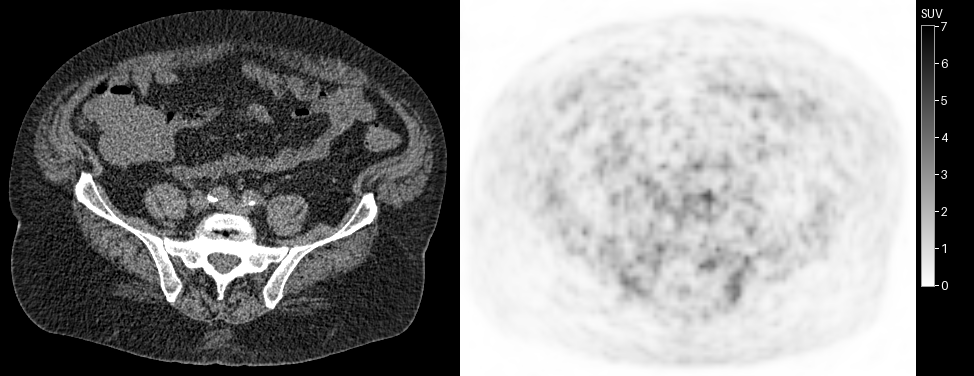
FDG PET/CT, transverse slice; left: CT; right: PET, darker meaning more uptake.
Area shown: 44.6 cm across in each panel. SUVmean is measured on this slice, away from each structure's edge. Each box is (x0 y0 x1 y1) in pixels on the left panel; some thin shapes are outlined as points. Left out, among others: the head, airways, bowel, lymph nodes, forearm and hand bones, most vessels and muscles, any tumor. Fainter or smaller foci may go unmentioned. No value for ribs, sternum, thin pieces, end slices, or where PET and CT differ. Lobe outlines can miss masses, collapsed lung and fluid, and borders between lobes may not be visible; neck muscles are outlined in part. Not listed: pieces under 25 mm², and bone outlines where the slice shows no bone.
Pelvic level.
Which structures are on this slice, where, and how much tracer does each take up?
Left iliac artery, (242 190 263 205), SUVmean about 3.5. Right common iliac artery: (207 186 228 200). Left iliac vein (221 198 252 216): SUVmean about 2.1. The right common iliac vein is at (190 192 208 211), SUVmean about 2.6. The left deep back muscles are at (227 283 260 320), SUVmean about 1.1. Right deep back muscles (181 278 214 317): SUVmean about 1.1. Left gluteus maximus: (299 297 325 309). Right gluteus maximus, (119 281 155 300), SUVmean about 0.4. The left gluteus medius is at (289 226 375 289), SUVmean about 1.1. The right gluteus medius is at (76 209 157 280), SUVmean about 1.2. Left psoas (265 195 306 234): SUVmean about 1.5. The left iliacus is at outline 353,200 357,203 351,217 337,231 308,242 290,242 290,238 316,224 335,223, SUVmean about 0.9. Right psoas (147 184 184 219): SUVmean about 1.6. Right iliacus: (121 215 164 234). Left ilium outline 364,193 372,193 374,198 375,214 371,222 348,236 316,246 304,254 284,281 280,299 272,308 265,306 265,284 290,249 323,240 345,226: SUVmean about 2.2. Right ilium outline 82,172 91,173 101,199 119,218 163,241 163,249 181,283 174,302 169,302 162,291 158,267 148,247 131,231 99,216 78,199 75,189: SUVmean about 1.9. Sacrum, outline 198,233 229,240 252,238 258,246 286,247 288,251 278,262 272,260 261,271 245,272 243,276 230,280 221,296 211,274 201,266 189,268 180,256 172,256 165,249 167,238 189,241, SUVmean about 2.1. The vertebra is at (205 215 249 229).